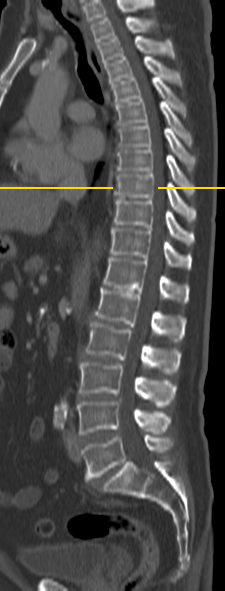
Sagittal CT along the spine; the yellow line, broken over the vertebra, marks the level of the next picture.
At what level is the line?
The line crosses the T9 vertebral body.
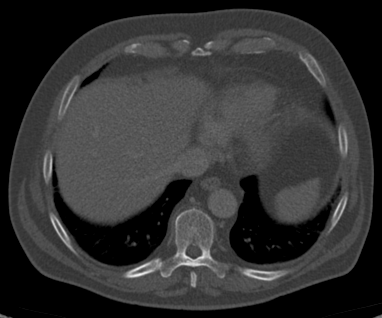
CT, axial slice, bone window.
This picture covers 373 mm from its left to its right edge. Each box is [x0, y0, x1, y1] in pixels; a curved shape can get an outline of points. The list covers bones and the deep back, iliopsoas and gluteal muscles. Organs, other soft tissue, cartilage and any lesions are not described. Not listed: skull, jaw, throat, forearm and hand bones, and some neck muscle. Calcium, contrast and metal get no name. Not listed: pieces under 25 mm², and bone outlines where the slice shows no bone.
On this slice:
Part of T8: [190, 271, 195, 287]
T9 vertebra: [159, 209, 226, 277]
Left 6th rib: [303, 55, 325, 87]
Left 7th rib: [338, 128, 346, 157]
Left 8th rib: [326, 194, 346, 234]
Left 9th rib: [236, 267, 286, 279]
Right 6th rib: outline 75,77 77,77 77,85 74,93 63,116 58,119 59,106 64,92
Right 7th rib: [44, 152, 51, 183]
Right 8th rib: [50, 214, 77, 254]
Right 9th rib: [126, 257, 161, 277]
Left deep back muscles: [198, 269, 249, 291]
Right deep back muscles: [139, 271, 188, 290]